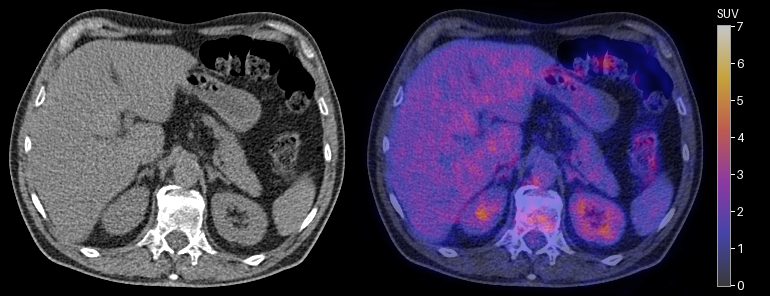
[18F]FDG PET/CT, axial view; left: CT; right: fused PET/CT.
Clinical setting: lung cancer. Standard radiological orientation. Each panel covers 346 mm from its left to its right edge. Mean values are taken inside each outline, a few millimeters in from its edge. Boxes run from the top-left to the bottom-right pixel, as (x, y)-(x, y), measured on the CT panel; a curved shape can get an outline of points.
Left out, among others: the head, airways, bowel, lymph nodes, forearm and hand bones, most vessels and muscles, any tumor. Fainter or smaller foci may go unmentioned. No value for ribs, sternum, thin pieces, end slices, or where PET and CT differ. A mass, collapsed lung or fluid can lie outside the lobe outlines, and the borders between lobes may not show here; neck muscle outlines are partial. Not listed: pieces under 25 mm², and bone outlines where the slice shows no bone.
Abdomen.
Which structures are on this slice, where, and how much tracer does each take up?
| Structure | Location | Uptake |
|---|---|---|
| left adrenal | (207, 166)-(229, 183) | - |
| right adrenal | (136, 166)-(154, 180) | - |
| left kidney | (211, 192)-(267, 245) | mean SUV 2.8 |
| right kidney | (102, 186)-(149, 234) | mean SUV 2.6 |
| liver | (31, 39)-(197, 242) | mean SUV 2.1 |
| pancreas | outline (202, 115) (212, 116) (234, 133) (246, 165) (258, 179) (260, 194) (250, 194) (225, 174) (218, 151) (219, 139) (204, 123) | mean SUV 1.9 |
| spleen | (273, 178)-(314, 235) | mean SUV 1.6 |
| stomach with its contents | (179, 72)-(260, 131) | mean SUV 1.7 |
| aorta | (173, 159)-(198, 186) | mean SUV 1.9 |
| IVC | (141, 146)-(161, 163) | mean SUV 2.1 |
| portal or splenic vein | (124, 115)-(132, 129) and (213, 153)-(220, 165) | - |
| left paraspinal muscles | (181, 258)-(240, 278) | mean SUV 0.6 |
| right paraspinal muscles | (104, 250)-(167, 275) | mean SUV 0.6 |
| vertebra | (151, 187)-(204, 263) | mean SUV 2.6 |
| right ribs | (36, 86)-(44, 105) and (25, 136)-(30, 151) and (31, 193)-(44, 217) and (139, 230)-(153, 243) and (81, 249)-(98, 255) | - |
| left ribs | (319, 98)-(326, 114) and (325, 144)-(331, 158) and (301, 209)-(317, 228) and (198, 234)-(215, 252) and (245, 255)-(264, 263) | - |
On PET there is increased uptake at (119, 210)-(127, 218), in or next to the right kidney (SUV up to 4.7 here).